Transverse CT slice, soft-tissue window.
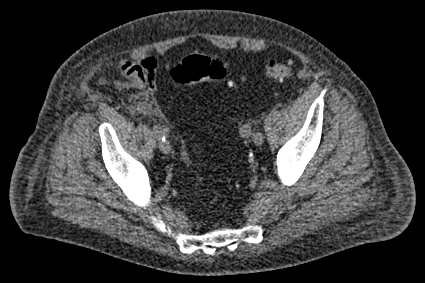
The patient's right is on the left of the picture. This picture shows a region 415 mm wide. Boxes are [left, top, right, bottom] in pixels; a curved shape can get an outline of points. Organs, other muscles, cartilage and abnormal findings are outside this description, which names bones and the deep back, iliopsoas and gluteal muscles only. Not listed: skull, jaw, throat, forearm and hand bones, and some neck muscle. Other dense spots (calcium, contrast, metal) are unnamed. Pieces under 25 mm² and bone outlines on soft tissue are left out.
The slice passes through the pelvis.
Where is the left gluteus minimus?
Outline 332,97 345,103 337,139 333,149 311,170 309,165 325,136 326,103.
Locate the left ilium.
At [277, 90, 325, 184].
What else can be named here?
Sacrum: [177, 227, 262, 253]
Left gluteus maximus: [264, 179, 370, 247]
Right gluteus medius: [49, 131, 108, 198]
Left iliopsoas: [263, 83, 319, 142]
Right gluteus minimus: outline 83,120 93,125 100,161 120,193 104,186 87,167 81,150 80,123
Right ilium: [98, 123, 150, 206] and [154, 217, 162, 227]
Right gluteus maximus: outline 55,196 88,200 159,234 174,245 176,252 164,255 67,221 52,207
Left gluteus medius: [301, 107, 367, 193]
Right iliopsoas: [100, 107, 153, 159]